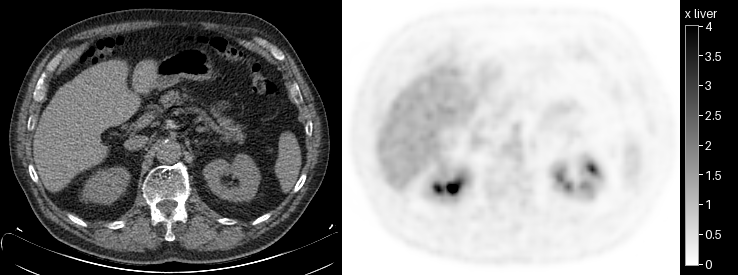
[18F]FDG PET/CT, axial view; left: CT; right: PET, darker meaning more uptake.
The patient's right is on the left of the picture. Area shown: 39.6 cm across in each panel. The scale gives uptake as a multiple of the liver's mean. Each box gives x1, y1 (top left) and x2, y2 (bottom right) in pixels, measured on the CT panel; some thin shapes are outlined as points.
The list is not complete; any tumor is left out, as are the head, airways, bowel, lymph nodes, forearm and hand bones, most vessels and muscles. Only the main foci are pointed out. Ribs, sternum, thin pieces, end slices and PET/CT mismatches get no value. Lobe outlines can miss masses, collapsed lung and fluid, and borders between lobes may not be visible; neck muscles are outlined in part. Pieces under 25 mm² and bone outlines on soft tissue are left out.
The slice passes through the abdomen.
| Structure | Location | Uptake |
|---|---|---|
| left kidney | x1=203 y1=153 x2=261 y2=201 | mean uptake 1.3 times the liver's |
| right kidney | x1=82 y1=167 x2=130 y2=203 | mean uptake 2.4 times the liver's |
| liver | x1=32 y1=59 x2=157 y2=192 | mean uptake on this slice 1.1 times the whole liver's mean |
| pancreas | x1=212 y1=109 x2=245 y2=143 and x1=159 y1=90 x2=188 y2=108 | mean uptake 0.4 times the liver's |
| spleen | x1=274 y1=132 x2=300 y2=192 | mean uptake 0.5 times the liver's |
| stomach | x1=157 y1=50 x2=212 y2=88 | mean uptake 0.2 times the liver's |
| aorta | x1=157 y1=139 x2=180 y2=161 | mean uptake 0.8 times the liver's |
| inferior vena cava | x1=124 y1=135 x2=147 y2=149 | mean uptake 0.9 times the liver's |
| portal and splenic vein | x1=135 y1=112 x2=154 y2=128 and x1=192 y1=108 x2=214 y2=128 and x1=196 y1=126 x2=204 y2=131 | - |
| left deep back muscles | x1=177 y1=217 x2=238 y2=248 | mean uptake 0.2 times the liver's |
| right deep back muscles | x1=97 y1=220 x2=161 y2=248 | mean uptake 0.3 times the liver's |
| right psoas | x1=138 y1=198 x2=141 y2=203 | - |
| vertebrae (parts of two levels) | x1=142 y1=163 x2=189 y2=224 and outline 175,214 179,215 180,219 173,221 170,224 170,230 174,238 172,240 167,240 165,237 167,223 163,220 157,221 157,217 161,215 166,220 170,220 | mean uptake 0.5 times the liver's |
| right ribs | x1=28 y1=117 x2=33 y2=129 and x1=29 y1=166 x2=37 y2=181 and x1=69 y1=215 x2=85 y2=226 and x1=108 y1=222 x2=123 y2=228 | - |
| left ribs | x1=296 y1=95 x2=301 y2=100 and x1=307 y1=122 x2=311 y2=135 and x1=295 y1=175 x2=305 y2=191 and x1=253 y1=214 x2=269 y2=224 and x1=218 y1=219 x2=235 y2=224 | - |
Increased uptake in or close to the left kidney lies at x1=215 y1=175 x2=220 y2=181, x1=224 y1=184 x2=227 y2=188 and x1=245 y1=164 x2=254 y2=174; highest among them: peak uptake 3.6 times the liver's mean. Increased uptake in or close to the right kidney lies at x1=91 y1=177 x2=122 y2=195; peak above 4 times the liver's mean, the top of the scale.